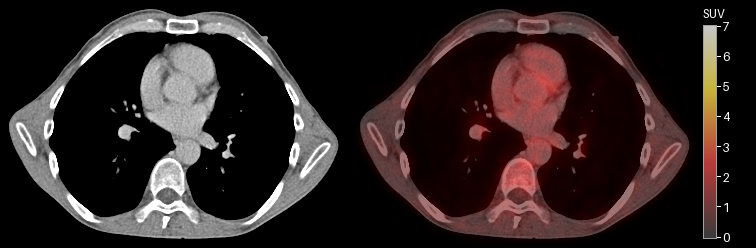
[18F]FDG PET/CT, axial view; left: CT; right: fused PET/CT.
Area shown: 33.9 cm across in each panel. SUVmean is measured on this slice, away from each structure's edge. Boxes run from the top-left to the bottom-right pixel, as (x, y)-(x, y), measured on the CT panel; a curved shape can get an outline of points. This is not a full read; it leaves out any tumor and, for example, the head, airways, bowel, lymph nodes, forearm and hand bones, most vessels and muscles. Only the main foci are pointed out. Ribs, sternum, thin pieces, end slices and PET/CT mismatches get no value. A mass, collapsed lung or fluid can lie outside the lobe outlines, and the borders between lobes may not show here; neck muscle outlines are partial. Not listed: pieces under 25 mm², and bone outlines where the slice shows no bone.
Thoracic level.
The left lower lobe is at (188, 118)-(293, 219), SUVmean 0.4. Right lower lobe, (55, 121)-(173, 216), SUVmean 0.4. The right middle lobe is at (65, 41)-(164, 137), SUVmean 0.4. The left upper lobe is at (177, 33)-(292, 134), SUVmean 0.3. Right upper lobe at outline (131, 33) (167, 33) (173, 37) (168, 42) (160, 40) (137, 45) (125, 59) (99, 63) (75, 83) (68, 90) (64, 111) (68, 128) (81, 139) (54, 151) (51, 137) (55, 109) (75, 73) (103, 47). Left atrium (156, 104)-(205, 132): SUVmean 1.4. The right atrium is at (137, 58)-(161, 105), SUVmean 1.3. Aorta (162, 73)-(195, 102) and (176, 140)-(201, 165): SUVmean 1.6. Junction of the right ventricular outflow tract and the main pulmonary artery, (171, 44)-(213, 83), SUVmean 1.5. Left deep back muscles, (169, 215)-(210, 234), SUVmean 0.7. Right deep back muscles, (128, 213)-(161, 233), SUVmean 0.9. The left scapula is at (301, 143)-(329, 176). The right scapula is at (17, 123)-(35, 154). Sternum: (165, 19)-(199, 33). Vertebrae (parts of two levels) (148, 158)-(185, 196) and (136, 200)-(198, 222) and (163, 217)-(168, 226): SUVmean 2.0. Right ribs: (80, 35)-(119, 65) and (51, 87)-(62, 108) and (45, 120)-(53, 139) and (49, 152)-(58, 177) and (69, 195)-(99, 222). The left ribs are at (245, 40)-(272, 65) and (286, 84)-(298, 105) and (294, 115)-(302, 129) and (289, 144)-(298, 165) and (245, 184)-(281, 223).